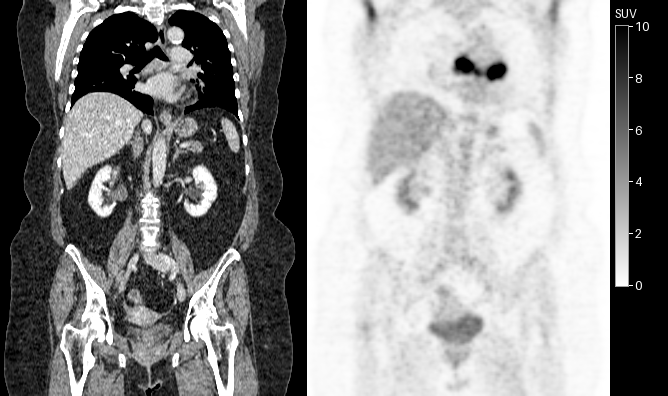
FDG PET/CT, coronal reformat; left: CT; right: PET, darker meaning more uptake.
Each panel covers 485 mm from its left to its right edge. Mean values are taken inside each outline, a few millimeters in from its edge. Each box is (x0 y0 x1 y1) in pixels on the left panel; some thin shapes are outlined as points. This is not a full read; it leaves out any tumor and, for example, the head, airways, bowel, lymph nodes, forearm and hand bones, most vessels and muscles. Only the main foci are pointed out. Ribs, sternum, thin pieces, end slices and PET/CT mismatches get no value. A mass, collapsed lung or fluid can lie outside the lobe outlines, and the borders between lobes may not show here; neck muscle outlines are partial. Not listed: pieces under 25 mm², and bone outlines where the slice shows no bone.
The plane lies in the middle of the trunk.
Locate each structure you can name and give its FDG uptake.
Left adrenal gland: (173 143 184 160). The right adrenal gland is at (127 141 136 155). The urinary bladder is at (148 323 171 337), peak SUV 6.0 in this picture. Left kidney (184 165 217 217): SUVmean 3.6. Right kidney (88 165 115 217): SUVmean 3.4. Liver (62 92 142 189) and (141 120 151 134): SUVmean 3.1. Left lower lobe at (185 96 237 117). Right lower lobe, (71 69 152 113), SUVmean 0.8. The right middle lobe is at (101 68 118 68). Left upper lobe, (169 11 236 100), SUVmean 0.6. Right upper lobe (77 11 156 70): SUVmean 0.6. The pancreas is at (185 141 201 151), SUVmean 1.9. Spleen, (221 118 238 151), SUVmean 2.5. The stomach is at (173 118 196 138), SUVmean 2.4. Left atrium, (146 73 172 97), SUVmean 2.8. The aorta is at (152 139 166 185) and (167 28 183 42), SUVmean 2.6. Left iliac artery (159 253 178 271): SUVmean 2.4. Right iliac artery at (117 274 120 281). Left iliac vein, (144 251 168 271) and (176 280 184 301), SUVmean 2.4. Right iliac vein outline 134,253 138,253 135,266 130,270 126,282 119,292 121,278 126,273 127,263: SUVmean 2.5. The inferior vena cava is at (136 137 142 153). Portal and splenic vein: (179 143 189 147). Pulmonary artery (171 47 189 61): SUVmean 2.3. Left gluteus medius (226 261 247 316): SUVmean 1.4. Right gluteus medius (51 253 74 329): SUVmean 1.2. Left gluteus minimus (214 274 226 320): SUVmean 1.0. The right gluteus minimus is at (68 272 85 324), SUVmean 0.9. The left iliopsoas is at outline 173,236 184,244 189,253 194,274 197,274 202,268 209,267 220,257 212,275 192,294 188,292 187,283 182,277 174,258 173,246 171,245, SUVmean 1.2. The right iliopsoas is at outline 127,216 129,216 132,231 128,256 121,269 112,278 109,286 106,290 103,290 89,275 84,266 84,259 105,270 108,264 110,248, SUVmean 1.3. Left ilium and acetabulum outline 229,248 236,250 239,258 238,260 232,260 222,270 215,283 215,290 211,300 215,310 215,318 200,318 196,320 191,327 194,337 190,333 189,341 185,341 185,319 190,307 190,298 213,275 224,253: SUVmean 1.3. The left inferior pubic (ischiopubic) ramus is at (171 353 178 367). Right ilium and acetabulum, outline 68,244 72,244 76,248 88,275 97,283 103,293 109,327 111,328 111,342 109,344 105,339 102,341 98,339 102,330 93,320 84,320 82,318 82,313 87,303 86,285 75,261 70,253 65,250, SUVmean 1.1. Right inferior pubic (ischiopubic) ramus at (118 355 125 367). Right clavicle at (99 0 103 1). Left femur (190 313 237 395): SUVmean 0.8. Right femur, (60 315 104 395), SUVmean 0.8. Left scapula, outline 213,0 243,0 245,38 229,9 217,7 214,5, SUVmean 1.4. The right scapula is at outline 71,0 98,0 98,5 96,10 83,12 76,19 62,56 58,78 55,78 57,53 63,28 70,14, SUVmean 1.6. Vertebrae (parts of five levels) (131 0 137 1) and (143 0 163 7) and (144 6 162 22) and (143 193 156 200) and (140 205 158 220) and (141 227 158 245): SUVmean 2.4. Right ribs: (115 6 143 14) and (94 19 102 25) and (82 32 87 38) and (77 45 81 52) and (73 58 78 65) and (71 69 76 78) and (68 84 73 93) and (65 101 69 112) and (60 128 62 138) and (57 158 60 166). Left ribs: (166 4 193 10) and (209 17 217 22) and (223 30 229 37) and (228 45 232 52) and (230 58 236 65) and (233 73 237 80) and (235 90 239 97) and (237 111 242 121) and (243 135 246 144) and (246 165 248 174).
On PET there is increased uptake at (124 317 173 339), in or next to the urinary bladder (peak SUV 6.1 in this picture). Increased uptake in or close to the left kidney lies at (201 173 206 179), (201 197 202 200) and (203 188 208 192); highest among them: peak SUV 5.8 in this picture. Increased uptake in or close to the right kidney lies at (99 199 107 205); peak SUV 5.2 in this picture.
An area of increased uptake lies in the chest, left of the midline, next to the left upper lobe, covering (145 53 200 80); peak above SUV 10, the top of the scale. Focal uptake at the level of the lower neck or upper chest, 15 cm right of the midline, next to the right scapula, at (57 0 68 22): peak SUV 8.0 in this picture. There is a focus of increased uptake at the level of the lower neck or upper chest, 15 cm left of the midline, next to the left scapula (peak SUV 5.4 in this picture), at (244 0 250 22).